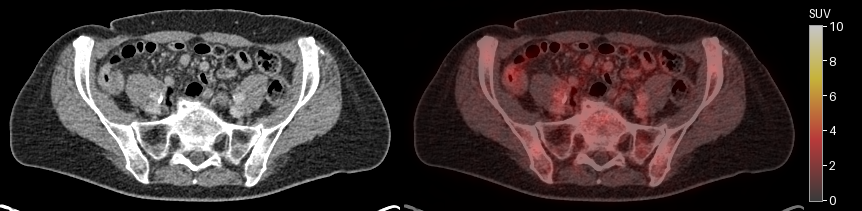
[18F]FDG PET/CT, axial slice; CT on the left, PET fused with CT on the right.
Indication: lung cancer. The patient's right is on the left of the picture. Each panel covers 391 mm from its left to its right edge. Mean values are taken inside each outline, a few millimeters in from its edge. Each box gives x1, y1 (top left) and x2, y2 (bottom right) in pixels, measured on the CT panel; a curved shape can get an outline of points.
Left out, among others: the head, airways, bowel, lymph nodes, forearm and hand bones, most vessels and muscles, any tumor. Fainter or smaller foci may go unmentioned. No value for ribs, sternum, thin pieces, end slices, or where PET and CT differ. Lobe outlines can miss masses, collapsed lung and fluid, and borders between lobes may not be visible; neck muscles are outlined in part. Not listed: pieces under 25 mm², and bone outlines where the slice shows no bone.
Pelvic level.
Left iliac artery at x1=234 y1=93 x2=240 y2=100. Right iliac artery at x1=154 y1=92 x2=160 y2=100. The left iliac vein is at x1=231 y1=104 x2=245 y2=117. Right iliac vein at x1=146 y1=101 x2=159 y2=112. Left deep back muscles, x1=200 y1=169 x2=237 y2=186, SUVmean 0.9. Right deep back muscles, x1=154 y1=163 x2=190 y2=185, SUVmean 1.0. Right gluteus maximus at x1=104 y1=155 x2=123 y2=169. Left gluteus medius, outline 328,67 336,72 339,81 336,119 325,131 295,148 288,156 272,162 272,153 284,130 320,94, SUVmean 0.8. Right gluteus medius, outline 57,78 116,141 122,157 115,156 61,122 50,97 50,86, SUVmean 0.8. Right gluteus minimus: x1=67 y1=56 x2=79 y2=95. Left iliacus outline 298,60 303,69 299,99 279,120 270,125 264,123 263,116 270,113 291,89: SUVmean 0.9. Left psoas x1=237 y1=75 x2=266 y2=109: SUVmean 1.1. The right psoas is at x1=126 y1=75 x2=156 y2=105, SUVmean 1.1. Right iliacus, outline 90,76 93,76 101,92 133,115 130,120 120,122 112,119 101,109 90,91, SUVmean 0.8. The left ilium is at outline 300,38 313,38 314,45 319,47 316,89 280,130 257,182 247,186 244,164 260,139 261,129 270,129 285,120 300,99 304,77 303,53 298,45, SUVmean 1.7. Right ilium, outline 80,36 93,40 88,63 89,91 97,108 112,123 124,126 133,123 131,129 137,148 148,161 146,183 126,168 126,157 120,144 78,89 74,43, SUVmean 1.6. The sacrum is at x1=134 y1=101 x2=260 y2=171, SUVmean 1.7.